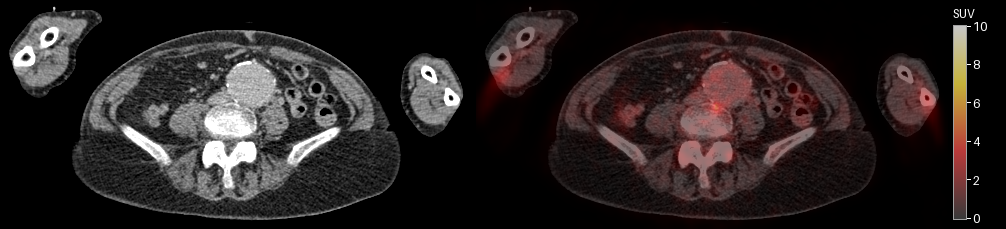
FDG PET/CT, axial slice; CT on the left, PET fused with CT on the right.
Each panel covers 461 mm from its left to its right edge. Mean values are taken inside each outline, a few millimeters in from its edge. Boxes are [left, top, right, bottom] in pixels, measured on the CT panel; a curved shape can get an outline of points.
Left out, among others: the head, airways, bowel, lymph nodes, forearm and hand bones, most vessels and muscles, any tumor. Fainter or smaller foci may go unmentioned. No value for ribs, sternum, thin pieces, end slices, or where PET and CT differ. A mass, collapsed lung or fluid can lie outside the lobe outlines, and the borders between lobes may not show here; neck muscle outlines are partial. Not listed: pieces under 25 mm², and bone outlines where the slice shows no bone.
Level of the iliac crests.
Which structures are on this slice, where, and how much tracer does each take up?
| Structure | Location | Uptake |
|---|---|---|
| aorta | [227, 63, 273, 106] | SUVmean 1.6 |
| inferior vena cava | [210, 92, 229, 103] | - |
| left deep back muscles | [237, 160, 287, 197] | SUVmean 0.5 |
| right deep back muscles | [168, 155, 221, 197] | SUVmean 0.5 |
| left psoas | [262, 104, 287, 134] | SUVmean 0.8 |
| right psoas | [170, 101, 203, 136] | SUVmean 0.7 |
| left ilium | outline 331,127 340,127 340,131 310,149 296,165 288,163 288,157 296,144 | SUVmean 1.0 |
| right ilium | outline 122,124 132,127 143,137 158,144 166,152 169,162 160,162 147,149 130,139 120,128 | SUVmean 0.7 |
| vertebrae (parts of two levels) | [205, 103, 256, 136] and [202, 141, 221, 165] and [237, 143, 255, 160] and outline 236,147 246,149 250,160 240,160 230,166 232,185 225,186 222,180 224,167 208,161 214,149 223,149 224,154 230,157 | SUVmean 1.3 |